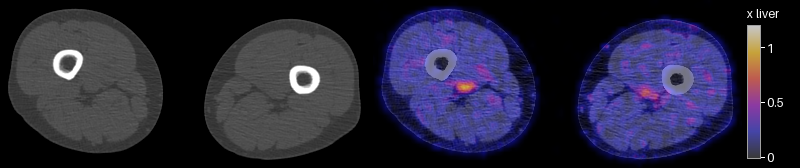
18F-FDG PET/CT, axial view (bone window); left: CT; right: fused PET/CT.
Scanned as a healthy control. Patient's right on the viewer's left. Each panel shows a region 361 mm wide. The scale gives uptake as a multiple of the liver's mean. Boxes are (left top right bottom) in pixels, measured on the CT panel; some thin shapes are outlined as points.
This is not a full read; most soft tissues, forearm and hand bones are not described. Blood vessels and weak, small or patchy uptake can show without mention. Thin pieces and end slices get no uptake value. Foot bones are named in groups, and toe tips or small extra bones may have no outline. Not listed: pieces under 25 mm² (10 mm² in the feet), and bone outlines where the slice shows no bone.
Thighs.
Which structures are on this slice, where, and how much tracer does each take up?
Outlined structures:
Left femur: (288 64 320 94); about 0.1 x liver
Right femur: (52 48 83 80); about 0.1 x liver